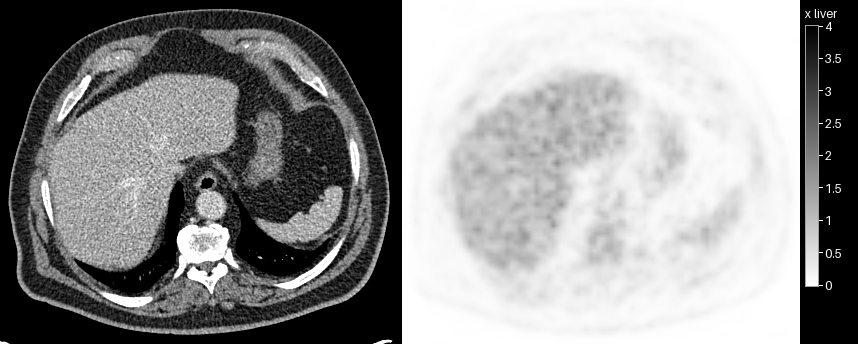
FDG PET/CT, axial slice; left: CT; right: PET, darker meaning more uptake.
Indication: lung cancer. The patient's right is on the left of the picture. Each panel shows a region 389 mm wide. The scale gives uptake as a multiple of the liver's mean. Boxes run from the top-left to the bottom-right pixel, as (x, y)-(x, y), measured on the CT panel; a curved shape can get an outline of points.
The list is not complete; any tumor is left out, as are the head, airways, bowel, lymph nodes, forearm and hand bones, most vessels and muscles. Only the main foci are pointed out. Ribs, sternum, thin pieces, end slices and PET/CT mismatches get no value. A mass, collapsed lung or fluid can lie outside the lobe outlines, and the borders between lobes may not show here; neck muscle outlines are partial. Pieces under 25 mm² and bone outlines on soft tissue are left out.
Level of the lung bases and upper abdomen.
[{"structure": "liver", "location": "(49, 72)-(237, 269)", "uptake": "here 1.0 times the whole liver's mean"}, {"structure": "left lower lobe", "location": "outline (235, 197) (250, 221) (266, 237) (295, 249) (316, 249) (325, 243) (321, 255) (305, 269) (290, 275) (271, 275) (249, 264) (237, 253) (241, 213)", "uptake": "mean uptake 0.3 times the liver's"}, {"structure": "right lower lobe", "location": "outline (177, 185) (182, 189) (184, 202) (177, 219) (174, 261) (154, 284) (140, 292) (120, 292) (81, 267) (80, 263) (83, 263) (106, 273) (125, 273) (153, 259) (166, 242) (169, 206)", "uptake": "mean uptake 0.3 times the liver's"}, {"structure": "spleen", "location": "(255, 186)-(342, 242)", "uptake": "mean uptake 0.7 times the liver's"}, {"structure": "stomach", "location": "(245, 109)-(284, 187)", "uptake": "mean uptake 0.7 times the liver's"}, {"structure": "aorta", "location": "(195, 189)-(225, 219)", "uptake": "mean uptake 0.6 times the liver's"}, {"structure": "inferior vena cava", "location": "(168, 162)-(184, 173)"}, {"structure": "left deep back muscles", "location": "(215, 274)-(262, 302)", "uptake": "mean uptake 0.2 times the liver's"}, {"structure": "right deep back muscles", "location": "(157, 282)-(207, 312)", "uptake": "mean uptake 0.2 times the liver's"}, {"structure": "vertebrae (parts of two levels)", "location": "(201, 226)-(219, 232) and (180, 244)-(221, 262) and (214, 263)-(225, 272) and (189, 266)-(204, 273) and (189, 269)-(225, 291)"}, {"structure": "right ribs", "location": "(58, 94)-(79, 119) and (41, 180)-(51, 221) and (177, 256)-(186, 275) and (100, 291)-(152, 305)"}, {"structure": "left ribs", "location": "(306, 77)-(325, 95) and (351, 139)-(357, 176) and outline (342, 239) (344, 239) (336, 255) (321, 272) (294, 287) (278, 285) (296, 280) (313, 270) and (225, 250)-(235, 265)"}]